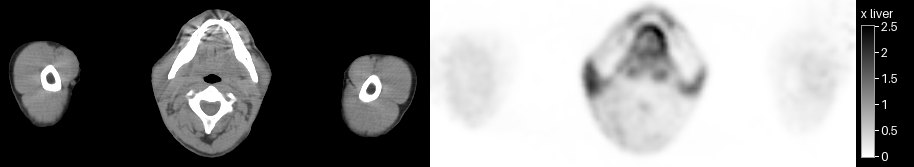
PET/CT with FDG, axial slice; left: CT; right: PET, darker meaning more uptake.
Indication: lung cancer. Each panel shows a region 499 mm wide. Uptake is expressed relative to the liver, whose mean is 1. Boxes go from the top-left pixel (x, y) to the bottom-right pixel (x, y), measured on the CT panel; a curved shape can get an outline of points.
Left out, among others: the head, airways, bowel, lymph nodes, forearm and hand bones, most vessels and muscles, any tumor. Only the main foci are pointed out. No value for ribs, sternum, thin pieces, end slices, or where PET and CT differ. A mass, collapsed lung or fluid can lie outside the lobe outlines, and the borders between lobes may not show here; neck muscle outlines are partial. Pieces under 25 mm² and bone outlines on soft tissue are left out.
Level of the upper cervical spine.
[{"structure": "left humerus", "location": "(359, 76) to (380, 101)", "uptake": "about 0.2 x liver"}, {"structure": "right humerus", "location": "(41, 66) to (60, 91)", "uptake": "about 0.3 x liver"}, {"structure": "cervical vertebra", "location": "outline (210, 86) (226, 102) (230, 100) (229, 94) (235, 100) (230, 104) (231, 110) (224, 113) (208, 133) (202, 119) (189, 102) and (187, 91) to (193, 95)"}]
Focal uptake at the level of the upper neck, over 4 cm in front of the spine, at (207, 24) to (236, 59): peak above the display maximum of 2.5 x liver. Focal uptake at the level of the upper neck, far right of the midline, at (155, 64) to (169, 94): up to 2.0 x liver. There is a focus of increased uptake at the level of the upper neck, far left of the midline (up to 1.5 x liver), at (258, 86) to (266, 90).